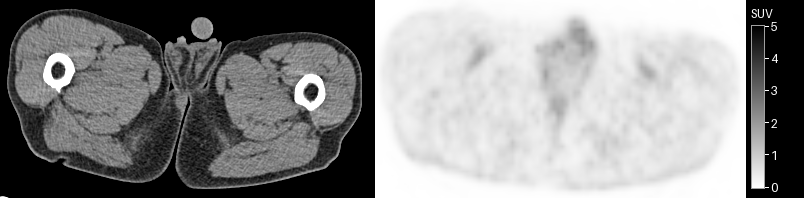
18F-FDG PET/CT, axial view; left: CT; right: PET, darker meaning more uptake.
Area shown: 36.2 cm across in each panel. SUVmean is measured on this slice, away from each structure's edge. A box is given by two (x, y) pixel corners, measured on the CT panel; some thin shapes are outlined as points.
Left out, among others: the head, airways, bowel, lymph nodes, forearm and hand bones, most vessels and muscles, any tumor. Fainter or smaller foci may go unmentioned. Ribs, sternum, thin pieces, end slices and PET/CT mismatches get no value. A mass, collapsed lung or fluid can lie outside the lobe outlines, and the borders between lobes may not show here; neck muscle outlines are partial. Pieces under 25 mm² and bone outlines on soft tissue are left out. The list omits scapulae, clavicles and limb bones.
Level of the upper thighs, below the pelvic bones.
The left gluteus maximus is at (216, 123)-(314, 174), SUVmean 0.5. Right gluteus maximus (47, 110)-(121, 157): SUVmean 0.5.